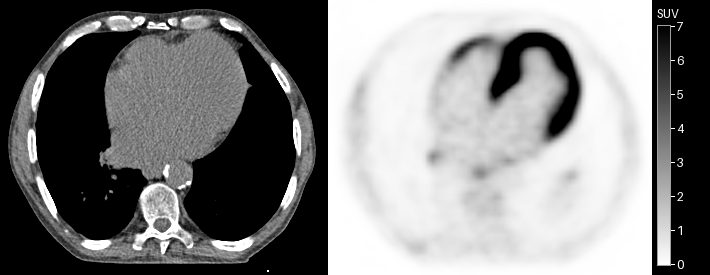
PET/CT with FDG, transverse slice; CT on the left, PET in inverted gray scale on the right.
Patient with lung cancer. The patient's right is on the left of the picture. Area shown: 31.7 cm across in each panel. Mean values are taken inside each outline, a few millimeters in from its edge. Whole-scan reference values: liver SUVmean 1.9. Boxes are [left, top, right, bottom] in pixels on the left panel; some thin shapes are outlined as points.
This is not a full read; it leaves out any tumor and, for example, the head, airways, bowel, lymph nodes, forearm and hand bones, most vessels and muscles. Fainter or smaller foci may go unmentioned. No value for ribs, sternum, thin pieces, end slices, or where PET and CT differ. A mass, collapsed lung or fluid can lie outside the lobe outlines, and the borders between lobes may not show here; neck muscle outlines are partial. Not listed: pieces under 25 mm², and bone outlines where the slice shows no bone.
The slice passes through the chest.
| Structure | Location | Uptake |
|---|---|---|
| left lower lobe | [185, 100, 295, 240] | SUVmean 0.4, well below the liver |
| right lower lobe | [35, 94, 145, 239] | SUVmean 0.4, well below the liver |
| right middle lobe | [39, 31, 138, 110] | SUVmean 0.3, well below the liver |
| left upper lobe | [240, 40, 285, 114] | SUVmean 0.6, well below the liver |
| myocardium | outline 200,34 218,35 233,46 247,74 248,93 233,127 207,150 194,154 191,153 192,146 225,120 239,91 239,77 231,58 216,43 203,42 191,54 187,79 181,90 164,110 160,110 159,98 163,89 176,71 186,46 | above SUV 7, the top of the scale |
| left atrium | [117, 115, 190, 163] | SUVmean 1.2, below the liver |
| right atrium | [105, 72, 156, 128] | SUVmean 1.2, below the liver |
| left ventricle | [163, 43, 238, 145] | SUVmean 2.0, similar to the liver |
| right ventricle | [122, 35, 196, 102] | SUVmean 2.6, above the liver |
| aorta | [165, 160, 191, 187] | SUVmean 1.1, below the liver |
| left deep back muscles | [168, 241, 213, 257] | SUVmean 0.8 |
| right deep back muscles | [114, 241, 159, 256] | SUVmean 0.9 |
| sternum | [147, 22, 170, 28] | - |
| vertebrae (parts of two levels) | [134, 183, 191, 248] and [160, 241, 167, 253] | SUVmean 1.4 |
| right ribs | [32, 74, 42, 108] and [28, 129, 36, 160] and [35, 175, 54, 216] and [82, 240, 111, 248] | - |
| left ribs | [271, 63, 288, 90] and [293, 118, 299, 153] and [282, 175, 296, 207] and [214, 237, 253, 250] | - |
Focal uptake in the chest, right of the midline, next to the right lower lobe, at [102, 153, 107, 160]: peak SUV 3.1 in this picture.